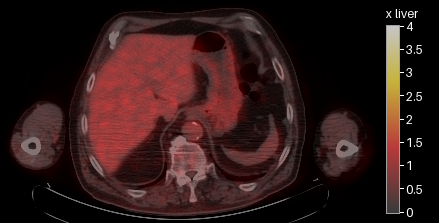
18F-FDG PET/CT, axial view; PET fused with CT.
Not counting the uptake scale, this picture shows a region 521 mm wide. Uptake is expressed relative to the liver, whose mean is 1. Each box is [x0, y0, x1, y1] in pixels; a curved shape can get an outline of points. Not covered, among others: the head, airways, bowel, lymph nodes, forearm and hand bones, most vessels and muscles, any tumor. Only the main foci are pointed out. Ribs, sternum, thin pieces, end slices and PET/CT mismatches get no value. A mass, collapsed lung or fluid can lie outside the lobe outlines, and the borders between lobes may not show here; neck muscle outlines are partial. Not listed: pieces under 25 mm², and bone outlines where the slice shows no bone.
Level of the lung bases and upper abdomen.
| Structure | Location | Uptake |
|---|---|---|
| liver | [88, 34, 196, 172] | here 1.0 times the whole liver's mean |
| lower lobe of the left lung | [224, 173, 262, 180] | - |
| spleen | outline 271,125 276,129 278,140 276,149 268,158 251,165 244,165 227,157 224,148 238,152 254,152 267,137 | about 0.6 x liver |
| stomach with its contents | [187, 31, 243, 135] | about 0.7 x liver |
| aorta | [181, 122, 202, 139] | about 0.8 x liver |
| IVC | [155, 112, 163, 116] | - |
| left paraspinal muscles | [197, 183, 236, 200] | about 0.3 x liver |
| right paraspinal muscles | [146, 186, 188, 205] | about 0.4 x liver |
| left humerus | [336, 140, 357, 157] | about 0.2 x liver |
| right humerus | [22, 137, 40, 154] | about 0.2 x liver |
| vertebrae (parts of two levels) | [171, 140, 206, 190] and [189, 183, 196, 201] | about 0.6 x liver |
| right ribs | [87, 74, 94, 92] and [81, 114, 86, 132] and [90, 156, 103, 175] and [167, 171, 171, 179] and [127, 190, 144, 196] | - |
| left ribs | [273, 59, 283, 79] and [287, 104, 292, 121] and [277, 147, 288, 167] and [209, 164, 212, 168] and [239, 183, 256, 190] | - |